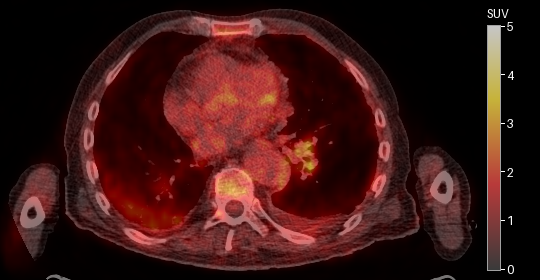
[18F]FDG PET/CT, axial slice; fused image.
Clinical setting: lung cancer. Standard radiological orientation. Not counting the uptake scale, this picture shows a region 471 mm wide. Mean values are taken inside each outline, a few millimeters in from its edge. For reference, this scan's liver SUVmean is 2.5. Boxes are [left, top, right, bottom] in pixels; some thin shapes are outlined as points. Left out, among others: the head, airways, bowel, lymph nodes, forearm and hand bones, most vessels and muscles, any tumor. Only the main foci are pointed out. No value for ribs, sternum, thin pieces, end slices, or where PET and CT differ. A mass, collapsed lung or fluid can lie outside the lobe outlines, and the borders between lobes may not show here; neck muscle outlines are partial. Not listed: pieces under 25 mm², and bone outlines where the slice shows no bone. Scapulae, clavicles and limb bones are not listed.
The slice passes through the chest.
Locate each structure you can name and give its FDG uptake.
Anatomy and uptake:
Lower lobe of the left lung: [271, 123, 376, 230]; mean SUV 0.7, well below the liver
Lower lobe of the right lung: [94, 126, 212, 231]; mean SUV 0.9, well below the liver
Middle lobe of the right lung: [96, 32, 204, 138]; mean SUV 0.5, well below the liver
Upper lobe of the left lung: [257, 34, 373, 133]; mean SUV 0.5, well below the liver
Heart muscle: outline 256,60 273,63 283,88 278,108 267,119 257,118 270,93 267,79 261,74 251,76 241,90 220,94 220,89 245,63; mean SUV 1.7, below the liver
Left atrium: [196, 111, 256, 154]; mean SUV 1.5, below the liver
Right atrium: [159, 85, 203, 134]; mean SUV 1.3, below the liver
Left ventricle: [217, 75, 269, 116]; mean SUV 1.9, below the liver
Right ventricle: [190, 51, 244, 99]; mean SUV 1.3, below the liver
Aorta: [244, 143, 290, 187]; mean SUV 1.7, below the liver
Left paraspinal muscles: [236, 228, 284, 251]; mean SUV 0.9
Right paraspinal muscles: [179, 226, 226, 250]; mean SUV 1.0
Sternum: [210, 20, 254, 34]
Vertebrae (parts of two levels): [204, 166, 266, 235] and [227, 229, 233, 248]; mean SUV 2.3
Right ribs: [107, 54, 129, 84] and [88, 103, 98, 119] and [85, 131, 93, 150] and [87, 162, 98, 184] and [97, 192, 109, 215] and [125, 229, 166, 244]
Left ribs: [347, 62, 367, 88] and [376, 109, 384, 127] and [379, 142, 389, 161] and [373, 175, 384, 198] and [252, 199, 267, 218] and [339, 214, 360, 235] and [274, 223, 314, 243]